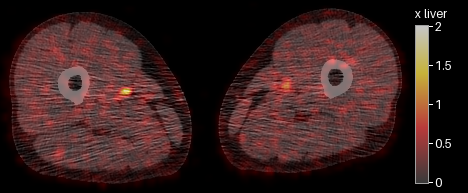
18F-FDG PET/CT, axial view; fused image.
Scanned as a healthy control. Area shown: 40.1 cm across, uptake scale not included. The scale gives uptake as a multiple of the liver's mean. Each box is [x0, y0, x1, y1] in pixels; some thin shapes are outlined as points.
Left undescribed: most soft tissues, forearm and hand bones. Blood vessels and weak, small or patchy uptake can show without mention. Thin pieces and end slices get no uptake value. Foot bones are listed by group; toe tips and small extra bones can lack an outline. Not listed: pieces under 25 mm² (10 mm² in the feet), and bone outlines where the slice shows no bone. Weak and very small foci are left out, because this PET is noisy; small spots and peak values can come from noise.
The slice passes through the thighs.
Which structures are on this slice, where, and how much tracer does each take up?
Left femur, [320, 58, 352, 98], mean uptake 0.1 times the liver's. Right femur [58, 66, 89, 103]: mean uptake 0.1 times the liver's.
A focus of increased uptake lies in the right thigh, at [119, 88, 131, 95]; peak uptake 1.7 times the liver's mean. A blood vessel, other physiologic uptake, inflammation or a lesion can look like this.